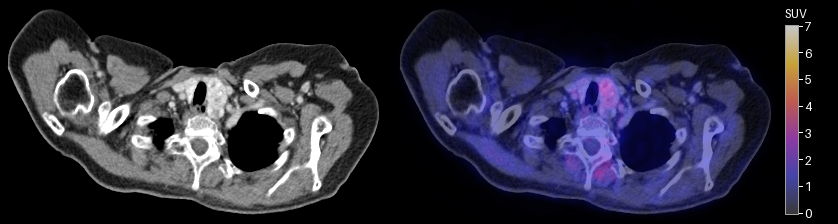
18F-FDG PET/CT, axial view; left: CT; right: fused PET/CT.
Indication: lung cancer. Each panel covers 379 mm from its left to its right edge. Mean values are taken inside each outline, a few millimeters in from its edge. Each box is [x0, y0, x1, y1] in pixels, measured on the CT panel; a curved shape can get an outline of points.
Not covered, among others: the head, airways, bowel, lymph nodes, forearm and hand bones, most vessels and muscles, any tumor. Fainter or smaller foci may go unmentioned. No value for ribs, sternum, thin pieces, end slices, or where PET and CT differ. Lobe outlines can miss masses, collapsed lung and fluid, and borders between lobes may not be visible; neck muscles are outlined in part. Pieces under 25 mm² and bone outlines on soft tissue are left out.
Lower neck and top of the chest.
Anatomy and uptake:
- Left upper lobe: [229, 113, 281, 170]; SUVmean about 0.6
- Right upper lobe: [150, 120, 171, 144]
- Left thyroid lobe: [202, 77, 226, 117]; SUVmean about 2.2
- Right thyroid lobe: [184, 77, 201, 100]
- Left deep back muscles: [202, 165, 223, 187]; SUVmean about 2.0
- Right deep back muscles: [162, 156, 191, 181]; SUVmean about 1.5
- Left clavicle: [244, 80, 258, 97]
- Right clavicle: [96, 105, 129, 134]; SUVmean about 0.5
- Right humerus: [54, 69, 93, 116]; SUVmean about 0.4
- Left scapula: outline 318,116 326,118 331,125 330,130 319,138 318,188 313,188 312,171 306,167 294,169 270,193 268,190 293,165 301,166 309,160 311,127; SUVmean about 1.1
- Right scapula: [44, 113, 63, 134] and [97, 105, 110, 126]
- Vertebrae (parts of three levels): [185, 116, 217, 135] and outline 205,137 214,139 218,158 201,168 197,189 193,189 195,167 192,160 183,153 169,153 167,148 186,139 192,152 203,156 209,150 and [219, 165, 231, 176]; SUVmean about 1.5
- Right ribs: [138, 116, 155, 124] and [172, 135, 178, 140] and [132, 136, 151, 147]
- Left ribs: [258, 108, 275, 115] and [284, 128, 294, 142] and [219, 135, 224, 143] and [275, 151, 286, 169] and [226, 161, 236, 173]